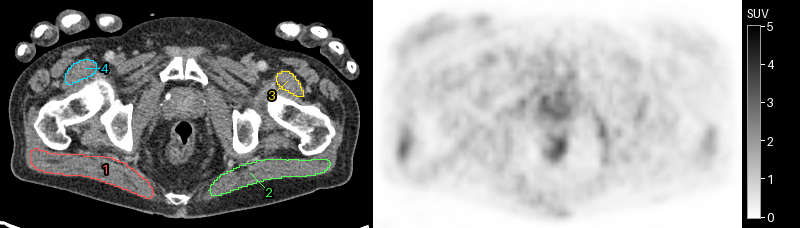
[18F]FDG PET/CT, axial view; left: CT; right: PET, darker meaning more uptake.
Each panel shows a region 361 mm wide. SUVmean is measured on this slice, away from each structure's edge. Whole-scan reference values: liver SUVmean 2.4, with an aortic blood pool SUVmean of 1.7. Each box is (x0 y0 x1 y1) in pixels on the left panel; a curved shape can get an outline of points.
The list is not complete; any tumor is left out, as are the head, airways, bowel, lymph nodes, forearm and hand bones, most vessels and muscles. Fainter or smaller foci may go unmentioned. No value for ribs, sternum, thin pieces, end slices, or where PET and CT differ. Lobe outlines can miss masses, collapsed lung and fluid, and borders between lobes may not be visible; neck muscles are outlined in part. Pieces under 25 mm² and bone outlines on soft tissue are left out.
Pelvic level.
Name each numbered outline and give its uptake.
1: right gluteus maximus, SUVmean about 0.8
2: left gluteus maximus, SUVmean about 0.7
3: left iliopsoas, SUVmean about 0.8
4: right iliopsoas, SUVmean about 1.0
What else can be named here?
Left femoral artery: (259 62 266 69)
Right femoral artery: (105 51 113 59)
Left ischium: (233 110 259 153); SUVmean about 1.0
Left pubic body: (185 57 207 84); SUVmean about 1.5
Right acetabulum and ischium: (102 103 132 150); SUVmean about 1.0
Right pubic body: (160 56 183 81); SUVmean about 1.5
Coccyx or lowest sacrum: (167 193 189 204)
Left femur: (267 94 334 154); SUVmean about 0.6
Right femur: (34 79 115 148); SUVmean about 0.6